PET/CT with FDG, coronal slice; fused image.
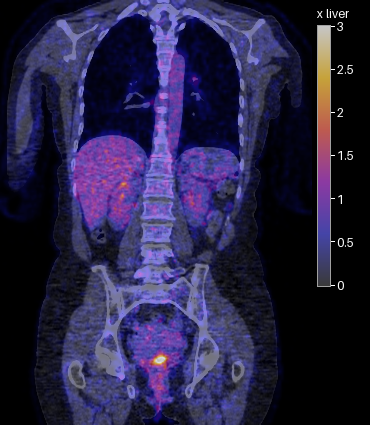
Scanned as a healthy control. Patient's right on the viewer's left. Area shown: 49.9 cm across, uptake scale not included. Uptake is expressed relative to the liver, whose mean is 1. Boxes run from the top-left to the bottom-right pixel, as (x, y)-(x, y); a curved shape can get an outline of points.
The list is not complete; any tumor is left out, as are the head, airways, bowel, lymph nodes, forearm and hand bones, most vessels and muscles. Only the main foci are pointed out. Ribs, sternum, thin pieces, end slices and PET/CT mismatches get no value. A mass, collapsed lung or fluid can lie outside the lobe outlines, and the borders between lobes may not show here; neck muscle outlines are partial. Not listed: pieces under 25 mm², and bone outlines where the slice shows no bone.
The plane lies in the middle of the trunk.
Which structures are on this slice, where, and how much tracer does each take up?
| Structure | Location | Uptake |
|---|---|---|
| right adrenal gland | (136, 163)-(143, 172) | - |
| left kidney | (178, 176)-(209, 228) | mean uptake 0.8 times the liver's |
| right kidney | (109, 176)-(140, 223) | mean uptake 1.1 times the liver's |
| liver | (77, 136)-(143, 231) | here 1.1 times the whole liver's mean |
| left lower lobe | (177, 59)-(238, 160) | mean uptake 0.2 times the liver's |
| right lower lobe | (77, 64)-(157, 156) | mean uptake 0.2 times the liver's |
| left upper lobe | (177, 21)-(231, 71) | mean uptake 0.2 times the liver's |
| right upper lobe | (85, 16)-(155, 81) | mean uptake 0.2 times the liver's |
| spleen | (187, 148)-(237, 181) | mean uptake 0.7 times the liver's |
| stomach | (182, 155)-(195, 165) | - |
| aorta | (168, 57)-(184, 148) | mean uptake 0.9 times the liver's |
| left deep back muscles | (172, 0)-(178, 5) | - |
| left gluteus maximus | (223, 299)-(251, 361) and (220, 384)-(245, 424) | mean uptake 0.3 times the liver's |
| right gluteus maximus | (68, 384)-(92, 424) and (65, 328)-(74, 357) and (72, 308)-(81, 320) | mean uptake 0.3 times the liver's |
| left gluteus medius | (205, 274)-(235, 355) | mean uptake 0.3 times the liver's |
| right gluteus medius | (70, 274)-(102, 360) | mean uptake 0.2 times the liver's |
| left gluteus minimus | (214, 336)-(219, 340) | - |
| right gluteus minimus | (89, 324)-(102, 355) | - |
| left psoas | (172, 198)-(190, 254) | mean uptake 0.3 times the liver's |
| right psoas | (119, 198)-(140, 267) | mean uptake 0.3 times the liver's |
| right iliopsoas | (112, 274)-(116, 283) | - |
| left ilium, acetabulum and ischium | (185, 264)-(217, 398) | mean uptake 0.3 times the liver's |
| right ilium and acetabulum | (92, 265)-(123, 379) | mean uptake 0.3 times the liver's |
| right inferior pubic (ischiopubic) ramus and ischium | (127, 385)-(134, 398) | - |
| sacrum | (118, 277)-(192, 314) | mean uptake 0.5 times the liver's |
| left femur | (232, 361)-(243, 381) | mean uptake 0.1 times the liver's |
| right femur | (68, 361)-(84, 387) and (96, 355)-(108, 368) | mean uptake 0.1 times the liver's |
| left scapula | outline (258, 19) (262, 19) (263, 22) (251, 35) (250, 53) (257, 60) (254, 63) (247, 61) (250, 44) (246, 35) (240, 31) (248, 31) and (219, 21)-(238, 31) | - |
| right scapula | outline (58, 21) (65, 21) (65, 22) (67, 23) (67, 25) (70, 29) (70, 30) (74, 32) (75, 34) (80, 34) (81, 32) (88, 31) (89, 29) (92, 28) (93, 26) (95, 26) (93, 30) (89, 30) (87, 31) (86, 33) (84, 33) (82, 34) (81, 36) (80, 36) (78, 38) (78, 39) (76, 40) (75, 42) (75, 46) (74, 47) (74, 50) (75, 51) (75, 56) (73, 59) (68, 59) (67, 61) (65, 61) (64, 59) (64, 57) (66, 56) (67, 54) (69, 54) (71, 52) (72, 50) (72, 41) (70, 39) (68, 35) (65, 33) (63, 29) (61, 27) (59, 27) (59, 26) (57, 25) (57, 22) | mean uptake 0.4 times the liver's |
| vertebrae (parts of 18 levels) | (157, 0)-(168, 2) and (141, 0)-(148, 5) and (152, 4)-(175, 12) and (169, 7)-(184, 21) and (147, 10)-(159, 21) and (155, 22)-(176, 39) and (157, 41)-(173, 53) and (157, 54)-(171, 68) and (158, 69)-(168, 81) and (159, 81)-(166, 85) and (161, 92)-(166, 94) and (160, 97)-(166, 99) and (158, 107)-(165, 109) and (157, 110)-(165, 116) and (158, 119)-(164, 124) and (155, 126)-(166, 140) and (152, 141)-(170, 157) and (146, 158)-(171, 176) and (143, 179)-(172, 197) and (141, 201)-(173, 219) and (141, 223)-(171, 241) and (141, 245)-(172, 263) and (133, 265)-(184, 282) | mean uptake 0.7 times the liver's |
| right ribs | (118, 3)-(135, 18) and (138, 9)-(146, 15) and (150, 25)-(154, 30) and (98, 29)-(107, 39) and (88, 51)-(93, 62) and (82, 69)-(86, 78) and (79, 86)-(82, 96) and (80, 103)-(83, 113) and (79, 123)-(82, 134) and (74, 139)-(76, 150) and (71, 158)-(74, 170) and (73, 183)-(75, 194) | - |
| left ribs | outline (186, 9) (196, 10) (201, 13) (205, 19) (215, 23) (222, 34) (221, 36) (203, 18) (185, 14) and (179, 23)-(184, 28) and (175, 38)-(176, 43) and (230, 42)-(235, 52) and (235, 59)-(240, 71) and (239, 79)-(243, 90) and (239, 95)-(242, 107) and (237, 114)-(241, 125) and (239, 133)-(242, 146) and (240, 160)-(243, 169) and (236, 186)-(240, 197) and (225, 217)-(228, 223) | - |
On PET there is increased uptake at (121, 183)-(124, 184), in or next to the right kidney (peak uptake 2.1 times the liver's mean).
There is increased uptake at (152, 355)-(166, 364) (peak over 3 x liver, where the scale ends).